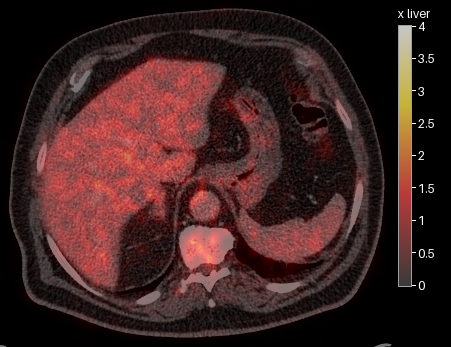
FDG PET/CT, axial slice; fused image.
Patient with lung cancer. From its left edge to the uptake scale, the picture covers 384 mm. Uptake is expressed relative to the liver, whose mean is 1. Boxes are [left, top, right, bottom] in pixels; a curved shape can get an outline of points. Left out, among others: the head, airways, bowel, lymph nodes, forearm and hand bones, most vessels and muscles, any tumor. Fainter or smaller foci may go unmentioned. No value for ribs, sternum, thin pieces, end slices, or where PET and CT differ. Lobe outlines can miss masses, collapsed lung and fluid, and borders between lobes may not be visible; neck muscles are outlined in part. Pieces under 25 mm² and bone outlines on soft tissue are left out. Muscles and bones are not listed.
Level of the lung bases and upper abdomen.
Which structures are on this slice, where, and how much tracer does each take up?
On this slice:
Right adrenal gland: [148, 190, 166, 219]
Liver: [43, 58, 224, 285]; here 1.0 times the whole liver's mean
Left lower lobe: outline 239,237 259,257 277,263 310,266 290,276 260,276 237,256; mean uptake 0.3 times the liver's
Right lower lobe: [144, 280, 159, 289]
Spleen: [239, 193, 346, 262]; mean uptake 0.8 times the liver's
Stomach: [211, 87, 281, 205]; mean uptake 0.5 times the liver's
Aorta: [190, 190, 219, 220]; mean uptake 0.8 times the liver's
Inferior vena cava: [160, 170, 175, 180]